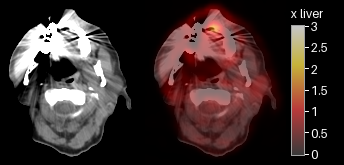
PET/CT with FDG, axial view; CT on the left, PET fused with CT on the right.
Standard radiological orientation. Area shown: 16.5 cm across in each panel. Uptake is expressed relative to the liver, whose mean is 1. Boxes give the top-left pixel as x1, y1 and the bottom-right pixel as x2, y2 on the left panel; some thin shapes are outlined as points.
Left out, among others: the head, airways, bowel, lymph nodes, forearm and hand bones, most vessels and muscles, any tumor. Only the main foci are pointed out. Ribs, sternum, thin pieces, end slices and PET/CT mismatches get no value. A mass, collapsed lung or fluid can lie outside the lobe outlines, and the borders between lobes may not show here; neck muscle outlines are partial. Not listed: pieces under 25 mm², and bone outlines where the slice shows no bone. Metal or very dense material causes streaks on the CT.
Level of the upper cervical spine.
[{"structure": "cervical vertebrae (parts of two levels)", "location": "x1=45 y1=89 x2=77 y2=104 and x1=74 y1=91 x2=84 y2=104 and x1=92 y1=94 x2=97 y2=97"}]
Focal uptake at the level of the upper neck, over 4 cm in front of the spine, near the midline, at x1=64 y1=24 x2=73 y2=31: peak uptake 1.7 times the liver's mean.